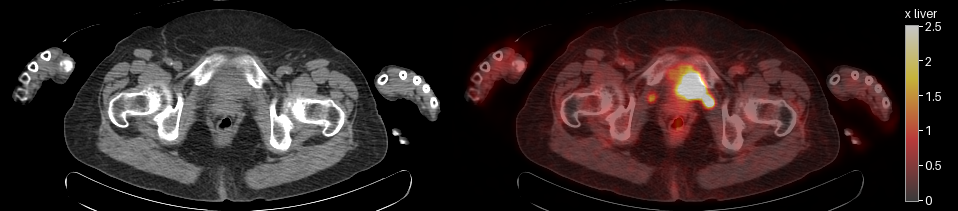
PET/CT with FDG, axial view; CT on the left, PET fused with CT on the right.
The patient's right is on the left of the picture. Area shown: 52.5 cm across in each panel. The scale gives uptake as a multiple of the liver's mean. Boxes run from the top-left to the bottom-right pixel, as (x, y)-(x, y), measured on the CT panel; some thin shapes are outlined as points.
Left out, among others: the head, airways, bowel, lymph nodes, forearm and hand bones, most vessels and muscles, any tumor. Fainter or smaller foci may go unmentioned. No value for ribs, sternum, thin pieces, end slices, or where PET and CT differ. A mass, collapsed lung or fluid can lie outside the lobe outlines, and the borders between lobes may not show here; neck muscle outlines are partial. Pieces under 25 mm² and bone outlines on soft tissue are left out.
The slice passes through the pelvis.
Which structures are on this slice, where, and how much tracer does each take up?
| Structure | Location | Uptake |
|---|---|---|
| urinary bladder | (205, 61)-(253, 99) | peak above 2.5 times the liver's mean, the top of the scale |
| left femoral artery | (285, 67)-(292, 73) | - |
| right femoral artery | (165, 58)-(172, 64) | - |
| left femoral vein | (276, 67)-(285, 76) | - |
| right femoral vein | (173, 61)-(181, 70) | - |
| left gluteus maximus | (246, 133)-(351, 188) | mean uptake 0.3 times the liver's |
| right gluteus maximus | (100, 128)-(197, 182) | mean uptake 0.3 times the liver's |
| left iliopsoas | (292, 74)-(317, 94) | mean uptake 0.3 times the liver's |
| right iliopsoas | (143, 63)-(166, 79) | mean uptake 0.4 times the liver's |
| left acetabulum and ischium | (269, 101)-(292, 150) | mean uptake 0.4 times the liver's |
| left superior pubic ramus | (245, 57)-(266, 88) | - |
| right acetabulum and ischium | (154, 94)-(182, 140) | mean uptake 0.5 times the liver's |
| right superior pubic ramus | (188, 57)-(213, 85) | - |
| left femur | (283, 95)-(344, 135) | mean uptake 0.3 times the liver's |
| right femur | (108, 84)-(171, 126) | mean uptake 0.4 times the liver's |
On PET there is increased uptake at (225, 71)-(261, 106), in or next to the urinary bladder (peak above 2.5 times the liver's mean, the top of the scale).